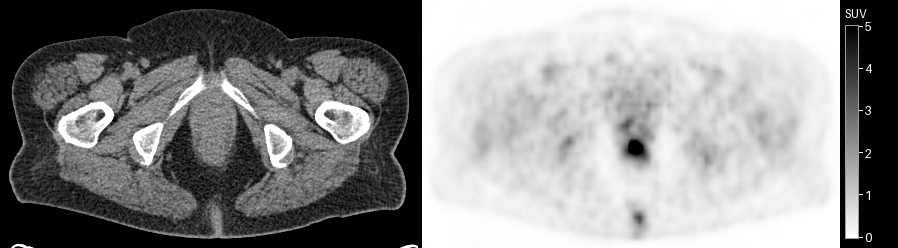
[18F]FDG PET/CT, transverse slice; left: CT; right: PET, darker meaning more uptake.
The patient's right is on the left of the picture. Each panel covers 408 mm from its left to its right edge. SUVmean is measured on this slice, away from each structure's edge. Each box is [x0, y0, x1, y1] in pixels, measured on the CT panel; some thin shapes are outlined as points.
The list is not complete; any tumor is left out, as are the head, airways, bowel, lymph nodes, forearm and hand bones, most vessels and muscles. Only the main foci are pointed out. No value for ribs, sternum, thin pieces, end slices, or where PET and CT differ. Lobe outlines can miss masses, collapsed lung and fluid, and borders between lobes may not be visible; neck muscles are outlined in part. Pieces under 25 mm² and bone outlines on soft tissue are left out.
The slice passes through the pelvis.
Structures:
- Left gluteus maximus: [239, 149, 356, 216]; SUVmean about 0.6
- Right gluteus maximus: [60, 149, 193, 216]; SUVmean about 0.6
- Left iliopsoas: [305, 80, 329, 102]; SUVmean about 1.0
- Right iliopsoas: [93, 75, 121, 100]; SUVmean about 0.9
- Left ischium: [263, 124, 292, 166]; SUVmean about 1.3
- Left pubic bone: outline 222,75 241,92 255,114 243,109 220,88 217,80
- Right ischium: [133, 123, 162, 163]; SUVmean about 1.6
- Right pubic bone: outline 200,75 204,88 180,106 175,113 170,114 180,95 192,86
- Left femur: [314, 101, 369, 143]; SUVmean about 1.1
- Right femur: [58, 101, 113, 148]; SUVmean about 1.2
Further areas of uptake in the abdomen or pelvis: [205, 140, 221, 155]; peak over SUV 5, where the scale ends.